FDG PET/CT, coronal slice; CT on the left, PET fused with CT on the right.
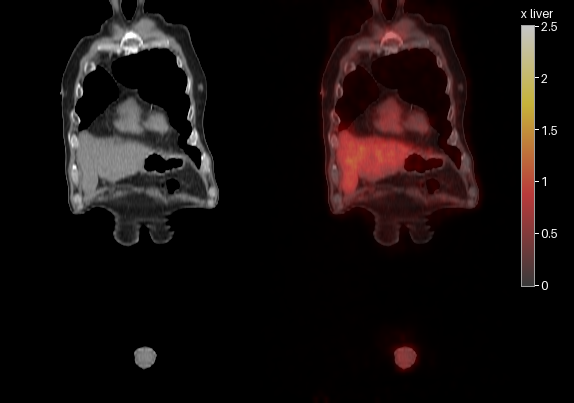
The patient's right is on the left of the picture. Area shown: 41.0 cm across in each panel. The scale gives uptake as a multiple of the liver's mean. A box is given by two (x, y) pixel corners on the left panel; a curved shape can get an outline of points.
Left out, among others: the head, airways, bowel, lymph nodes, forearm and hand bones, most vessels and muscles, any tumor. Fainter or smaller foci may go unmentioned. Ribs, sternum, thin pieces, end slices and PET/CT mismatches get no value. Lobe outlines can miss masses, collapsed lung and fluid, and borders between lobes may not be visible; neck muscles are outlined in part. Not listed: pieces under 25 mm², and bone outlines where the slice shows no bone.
The plane lies in the front part of the trunk.
Liver (78, 134)-(153, 193): here 0.9 times the whole liver's mean. The left lower lobe is at (185, 147)-(199, 165). The right middle lobe is at (77, 91)-(117, 127), mean uptake 0.1 times the liver's. The left upper lobe is at (113, 50)-(190, 149), mean uptake 0.1 times the liver's. The right upper lobe is at (84, 69)-(117, 96), mean uptake 0.1 times the liver's. Stomach, (140, 153)-(183, 174), mean uptake 0.4 times the liver's. The myocardium is at (153, 112)-(169, 130). Right ventricle, (116, 100)-(156, 133), mean uptake 0.6 times the liver's. The sternum is at (120, 31)-(142, 52). The right ribs are at (85, 66)-(93, 71) and (76, 87)-(82, 93) and (72, 112)-(74, 118) and (69, 137)-(72, 143). Left ribs: (186, 81)-(189, 93) and (187, 106)-(192, 118) and (192, 131)-(196, 136).